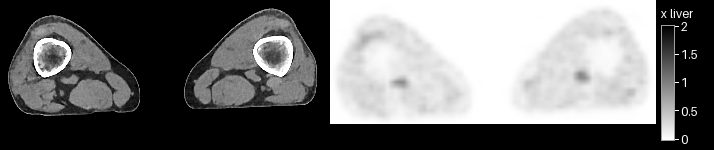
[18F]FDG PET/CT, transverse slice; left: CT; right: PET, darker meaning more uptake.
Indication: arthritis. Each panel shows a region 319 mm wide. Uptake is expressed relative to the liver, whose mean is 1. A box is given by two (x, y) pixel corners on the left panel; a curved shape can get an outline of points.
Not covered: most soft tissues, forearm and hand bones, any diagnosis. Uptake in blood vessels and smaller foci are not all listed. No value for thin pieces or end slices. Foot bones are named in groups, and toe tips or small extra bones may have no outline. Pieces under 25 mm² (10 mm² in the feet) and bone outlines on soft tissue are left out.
Thigh level.
Outlined structures:
- Left femur: (253, 35)-(292, 76); mean uptake 0.1 times the liver's
- Right femur: (34, 37)-(71, 76); mean uptake 0.1 times the liver's